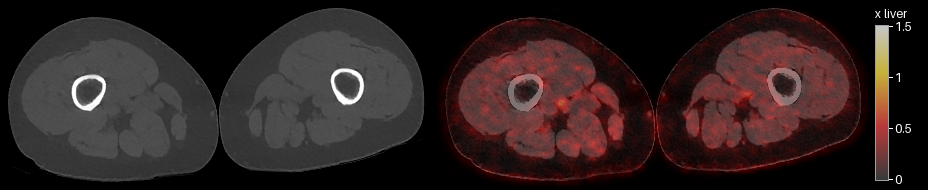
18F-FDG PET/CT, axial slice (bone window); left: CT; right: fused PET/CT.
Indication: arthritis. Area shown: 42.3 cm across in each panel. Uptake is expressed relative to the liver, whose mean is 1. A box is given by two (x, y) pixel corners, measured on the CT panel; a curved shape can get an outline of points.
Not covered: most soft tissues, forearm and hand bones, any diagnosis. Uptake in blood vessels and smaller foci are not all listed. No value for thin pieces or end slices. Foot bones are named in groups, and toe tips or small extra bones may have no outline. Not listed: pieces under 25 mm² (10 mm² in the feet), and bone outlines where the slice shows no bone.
Thigh level.
Outlined structures:
- Left femur: (330, 67)-(365, 104); mean uptake 0.1 times the liver's
- Right femur: (70, 73)-(106, 111); mean uptake 0.1 times the liver's